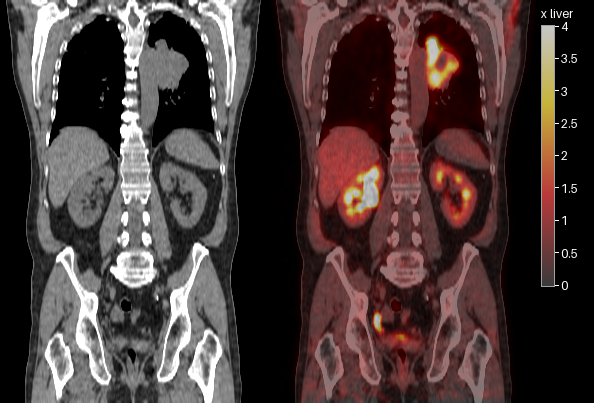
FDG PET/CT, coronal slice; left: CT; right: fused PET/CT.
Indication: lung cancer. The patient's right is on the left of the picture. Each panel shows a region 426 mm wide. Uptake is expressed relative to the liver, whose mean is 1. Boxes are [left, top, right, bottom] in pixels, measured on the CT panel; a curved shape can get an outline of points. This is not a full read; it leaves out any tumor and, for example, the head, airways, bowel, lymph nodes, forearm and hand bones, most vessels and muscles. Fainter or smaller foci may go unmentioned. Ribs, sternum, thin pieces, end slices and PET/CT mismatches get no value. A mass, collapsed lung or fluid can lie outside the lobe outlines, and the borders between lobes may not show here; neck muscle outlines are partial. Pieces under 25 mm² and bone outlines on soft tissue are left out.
The plane lies in the back part of the trunk.
Left kidney [159, 162, 206, 227]: mean uptake 1.5 times the liver's. The right kidney is at [68, 166, 114, 227], mean uptake 2.4 times the liver's. The liver is at [48, 128, 108, 208], here 1.1 times the whole liver's mean. The left lower lobe is at [152, 62, 212, 143], mean uptake 0.3 times the liver's. The right lower lobe is at [50, 56, 124, 152], mean uptake 0.3 times the liver's. The left upper lobe is at [149, 12, 206, 68], mean uptake 0.4 times the liver's. Right upper lobe [59, 16, 122, 86]: mean uptake 0.3 times the liver's. Spleen [166, 128, 218, 168]: mean uptake 0.6 times the liver's. Aorta, [139, 50, 159, 127], mean uptake 0.6 times the liver's. The left iliac vein is at [157, 287, 160, 293]. The left deep back muscles are at [140, 0, 148, 2]. The right deep back muscles are at [109, 0, 124, 8]. Left gluteus medius [196, 259, 224, 330]: mean uptake 0.4 times the liver's. The right gluteus medius is at [39, 266, 67, 343], mean uptake 0.5 times the liver's. Left gluteus minimus at [187, 287, 202, 330]. Right gluteus minimus [59, 284, 80, 333]: mean uptake 0.5 times the liver's. Left psoas [150, 184, 169, 258]: mean uptake 0.4 times the liver's. The left iliacus is at [171, 262, 191, 286], mean uptake 0.4 times the liver's. Right psoas, [100, 184, 120, 255], mean uptake 0.5 times the liver's. Right iliopsoas [75, 269, 98, 293]: mean uptake 0.5 times the liver's. Left ilium, acetabulum and ischium outline 194,244 201,244 202,247 205,247 207,255 204,255 201,259 187,294 187,315 190,322 189,340 179,350 178,365 172,377 169,380 158,380 157,375 163,358 166,334 171,321 170,297 173,291 177,291 178,287 183,287 188,278 191,277: mean uptake 0.4 times the liver's. Right ilium, acetabulum and ischium, outline 62,250 72,250 72,265 75,277 81,286 85,287 86,291 90,291 96,297 97,305 94,318 102,344 105,368 110,375 108,383 99,383 93,377 89,368 89,353 84,352 78,346 76,328 80,315 81,300 62,262 56,261 56,256, mean uptake 0.5 times the liver's. Sacrum, [117, 272, 152, 286], mean uptake 0.6 times the liver's. The left clavicle is at [189, 0, 198, 5]. Right clavicle at [66, 0, 76, 5]. Left femur, [188, 331, 220, 402], mean uptake 0.3 times the liver's. Right femur [45, 334, 72, 399]: mean uptake 0.3 times the liver's. The left humerus is at [218, 0, 236, 8]. Right humerus at [32, 0, 47, 8]. The left scapula is at outline 199,0 217,0 221,6 227,6 228,9 231,9 233,55 235,59 231,102 226,102 227,66 223,37 215,19 210,18 209,15 201,15 198,5, mean uptake 0.4 times the liver's. Right scapula, outline 46,3 55,3 61,12 62,9 68,6 68,15 65,15 64,18 59,18 49,28 39,72 39,105 35,105 32,80 34,34 38,9 41,9, mean uptake 0.5 times the liver's. Vertebrae (parts of 14 levels), [127, 0, 137, 5] and [135, 3, 154, 15] and [108, 6, 129, 18] and [122, 16, 144, 36] and [125, 37, 143, 49] and [126, 50, 140, 61] and [128, 72, 134, 74] and [125, 119, 140, 130] and [125, 134, 144, 146] and [122, 150, 148, 165] and [121, 169, 150, 186] and [122, 191, 149, 205] and [122, 212, 127, 224] and [142, 212, 148, 224] and [117, 231, 128, 246] and [142, 231, 151, 243] and [117, 253, 152, 271], mean uptake 0.7 times the liver's. Right ribs at [94, 9, 100, 11] and [71, 25, 80, 33] and [119, 25, 123, 30] and [60, 41, 66, 52] and [55, 59, 60, 71] and [53, 75, 58, 83] and [52, 91, 57, 99] and [51, 109, 54, 121] and [46, 131, 48, 146] and [45, 166, 47, 174] and [44, 200, 46, 205]. Left ribs at [156, 3, 181, 11] and [145, 19, 148, 27] and [191, 19, 198, 27] and [202, 34, 207, 43] and [207, 53, 211, 61] and [209, 69, 213, 80] and [210, 87, 214, 99] and [212, 109, 216, 121] and [217, 131, 220, 143] and [221, 166, 224, 174].
On PET there is increased uptake at [166, 169, 172, 183], [185, 175, 190, 180] and [192, 187, 200, 205], in or next to the left kidney (highest among them: peak over 4 x liver, where the scale ends). Increased uptake in or close to the right kidney lies at [73, 166, 109, 215]; peak over 4 x liver, where the scale ends.
Increased uptake in the chest, left of the midline, next to the left upper lobe and the aorta covers [155, 34, 189, 86] (peak over 4 x liver, where the scale ends).
There is also increased uptake at [103, 312, 111, 330] and [126, 334, 134, 340] (highest among them: peak over 4 x liver, where the scale ends).